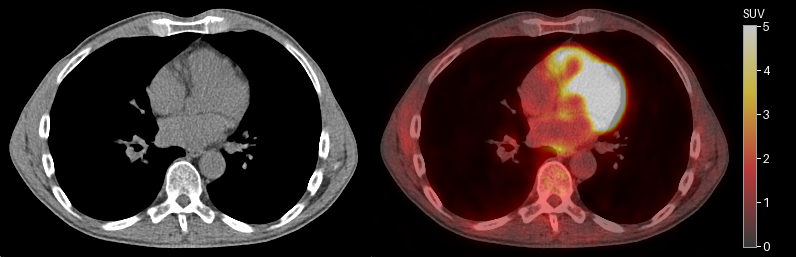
[18F]FDG PET/CT, axial view; left: CT; right: fused PET/CT.
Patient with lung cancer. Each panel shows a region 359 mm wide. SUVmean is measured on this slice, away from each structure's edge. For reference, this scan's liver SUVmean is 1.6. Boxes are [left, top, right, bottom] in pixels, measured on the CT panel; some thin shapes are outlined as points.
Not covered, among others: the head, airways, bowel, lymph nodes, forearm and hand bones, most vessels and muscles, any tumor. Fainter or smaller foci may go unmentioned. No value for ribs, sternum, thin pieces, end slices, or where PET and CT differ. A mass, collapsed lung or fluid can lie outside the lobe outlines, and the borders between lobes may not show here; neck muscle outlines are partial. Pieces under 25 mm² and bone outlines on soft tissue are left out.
The slice passes through the chest.
Anatomy and uptake:
- Left lower lobe: [208, 113, 321, 223]; SUVmean 0.3, well below the liver
- Right lower lobe: [49, 107, 165, 220]; SUVmean 0.4, well below the liver
- Right middle lobe: [54, 33, 197, 129]; SUVmean 0.3, well below the liver
- Left upper lobe: [203, 32, 319, 124]; SUVmean 0.3, well below the liver
- Myocardium: [206, 72, 251, 120]; above SUV 5, the top of the scale
- Left atrium: [161, 110, 225, 147]; SUVmean 1.7, similar to the liver
- Right atrium: [148, 67, 185, 114]; SUVmean 1.3, below the liver
- Left ventricle: [203, 90, 227, 111]
- Right ventricle: [180, 48, 234, 86]; SUVmean 4.4, well above the liver
- Aorta: [198, 150, 225, 180] and [188, 98, 194, 107]; SUVmean 1.1, below the liver
- Left deep back muscles: [188, 216, 230, 238]; SUVmean 0.9
- Right deep back muscles: [135, 216, 177, 238]; SUVmean 0.9
- Sternum: [168, 17, 207, 34]
- Vertebrae (parts of two levels): [151, 162, 213, 221] and [178, 215, 185, 229]; SUVmean 1.9
- Right ribs: [57, 50, 87, 83] and [40, 116, 48, 138] and [43, 155, 54, 177] and [54, 187, 79, 217] and [104, 216, 139, 229]
- Left ribs: [288, 48, 321, 94] and [318, 133, 328, 158] and [308, 172, 321, 195] and [271, 204, 302, 228] and [223, 215, 251, 231]